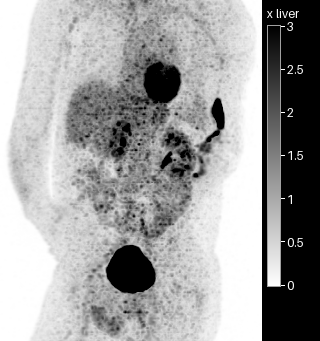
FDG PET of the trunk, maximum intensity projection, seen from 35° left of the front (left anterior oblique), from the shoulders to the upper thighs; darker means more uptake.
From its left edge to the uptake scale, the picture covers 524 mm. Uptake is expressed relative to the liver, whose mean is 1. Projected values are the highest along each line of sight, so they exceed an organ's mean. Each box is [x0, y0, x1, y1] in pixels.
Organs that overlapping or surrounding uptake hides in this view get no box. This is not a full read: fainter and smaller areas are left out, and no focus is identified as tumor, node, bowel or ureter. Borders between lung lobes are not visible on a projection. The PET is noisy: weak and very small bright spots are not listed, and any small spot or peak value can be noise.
| Structure | Location | Uptake |
|---|---|---|
| heart | [108, 56, 180, 114] | peak above the display maximum of 3 x liver |
| liver | [64, 80, 153, 169] | around 1.6 on the scale as projected |
| right kidney | [98, 117, 137, 173] | peak above the display maximum of 3 x liver |
| left kidney | [154, 126, 198, 189] | peak above the display maximum of 3 x liver |
| bladder | [104, 251, 156, 294] | peak above the display maximum of 3 x liver |
Increased uptake in or next to an arm or hand covers [198, 97, 225, 152] (peak above the display maximum of 3 x liver). There is a focus of increased uptake in or next to an arm or hand (peak above the display maximum of 3 x liver), at [191, 167, 205, 178]. There is a focus of increased uptake in the lower neck, right of the midline (up to 2.2 x liver), at [126, 0, 136, 10].
There is also increased uptake at [114, 244, 143, 253], [139, 217, 148, 237] and [137, 258, 155, 271] on this projection (brightest of these: peak above the display maximum of 3 x liver).